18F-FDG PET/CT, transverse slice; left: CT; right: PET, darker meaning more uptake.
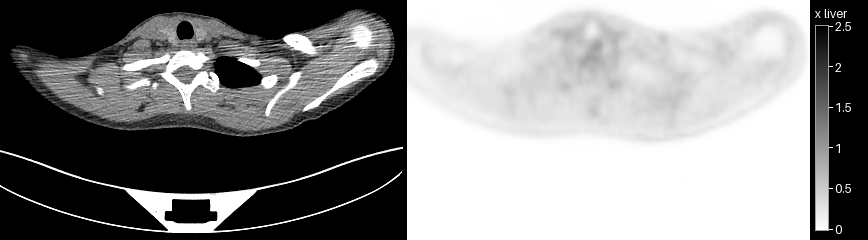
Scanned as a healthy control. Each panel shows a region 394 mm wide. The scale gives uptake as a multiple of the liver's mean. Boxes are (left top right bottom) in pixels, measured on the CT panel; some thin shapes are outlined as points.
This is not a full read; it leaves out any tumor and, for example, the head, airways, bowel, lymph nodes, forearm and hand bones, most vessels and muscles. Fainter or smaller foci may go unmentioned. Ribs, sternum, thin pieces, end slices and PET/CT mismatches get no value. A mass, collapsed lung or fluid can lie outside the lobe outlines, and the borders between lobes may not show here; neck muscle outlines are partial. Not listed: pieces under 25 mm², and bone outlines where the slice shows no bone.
Lower neck and top of the chest.
Left upper lobe at (219 61 255 86). Left thyroid lobe at (194 26 205 41). Right thyroid lobe: (164 27 177 44). The left deep back muscles are at (192 89 220 111), mean uptake 0.3 times the liver's. Right deep back muscles, (153 85 180 108), mean uptake 0.3 times the liver's. Left clavicle, (284 35 318 54), mean uptake 0.3 times the liver's. Left humerus, (349 24 373 52), mean uptake 0.1 times the liver's. Left scapula outline 371,48 376,64 370,73 337,88 317,105 306,109 361,61 359,53 and (267 74 299 113) and (316 45 341 57): mean uptake 0.4 times the liver's. Vertebrae (parts of two levels) outline 179,51 192,52 202,65 198,68 179,65 169,72 184,85 189,85 195,77 202,82 189,94 189,108 184,104 179,89 161,74 and (196 72 218 91): mean uptake 0.8 times the liver's. Right ribs: (124 56 168 70) and (129 80 149 87). Left ribs: (239 59 258 65) and (209 73 218 82) and (263 75 275 87).